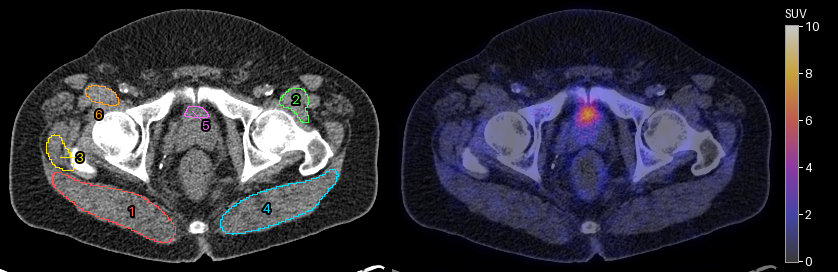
PET/CT with FDG, axial slice; left: CT; right: fused PET/CT.
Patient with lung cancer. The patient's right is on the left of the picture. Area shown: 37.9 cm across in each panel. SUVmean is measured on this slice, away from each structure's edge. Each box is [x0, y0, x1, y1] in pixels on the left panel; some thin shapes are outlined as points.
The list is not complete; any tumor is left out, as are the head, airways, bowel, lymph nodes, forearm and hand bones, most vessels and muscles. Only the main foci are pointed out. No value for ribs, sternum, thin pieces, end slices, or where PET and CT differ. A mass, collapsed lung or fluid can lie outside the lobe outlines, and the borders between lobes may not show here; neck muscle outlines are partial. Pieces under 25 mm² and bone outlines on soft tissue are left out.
Pelvis.
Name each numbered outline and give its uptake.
1: right gluteus maximus, SUVmean 0.7
2: left iliopsoas, SUVmean 0.6
3: right gluteus medius, SUVmean 0.9
4: left gluteus maximus, SUVmean 0.7
5: urinary bladder
6: right iliopsoas, SUVmean 0.8
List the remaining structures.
Left femoral artery: [263, 85, 273, 94]
Right femoral artery: [119, 83, 128, 91]
Left femoral vein: [252, 86, 264, 96]
Right femoral vein: [128, 86, 138, 96]
Left hip bone: outline 202,86 222,89 240,102 261,109 258,117 248,125 248,137 252,143 255,140 262,148 276,152 278,161 242,181 240,177 245,167 243,126 238,119 226,116 211,102 199,101; SUVmean 1.6
Right hip bone: outline 185,86 191,89 193,96 176,96 167,113 148,129 144,160 147,181 108,161 108,154 130,148 136,131 140,133 140,126 136,122 134,125 123,112 155,102 166,92 182,91; SUVmean 1.4
Coccyx or lowest sacrum: [189, 222, 205, 233]
Left femur: [252, 109, 332, 174]; SUVmean 0.5
Right femur: [92, 111, 137, 157] and [70, 148, 94, 173]; SUVmean 0.6